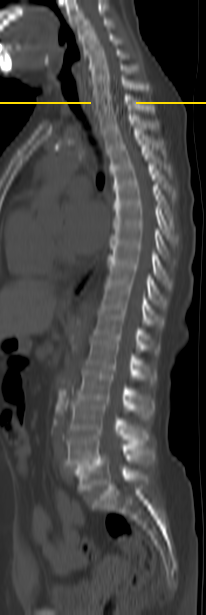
Sagittal CT along the spine; the yellow line, broken over the vertebra, marks the level of the next picture.
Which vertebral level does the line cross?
Level: T1.
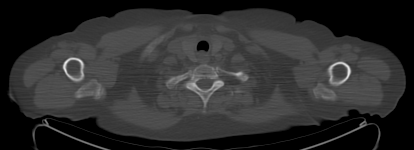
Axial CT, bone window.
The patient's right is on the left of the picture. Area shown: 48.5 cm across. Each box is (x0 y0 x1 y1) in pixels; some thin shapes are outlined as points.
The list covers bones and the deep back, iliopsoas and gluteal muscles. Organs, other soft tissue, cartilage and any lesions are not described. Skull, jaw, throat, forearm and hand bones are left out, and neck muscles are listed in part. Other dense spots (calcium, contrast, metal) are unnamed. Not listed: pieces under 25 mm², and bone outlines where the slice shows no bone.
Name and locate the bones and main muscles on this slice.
On this slice:
T1 vertebra: outline 203,64 212,67 217,76 214,79 198,79 195,84 200,89 209,89 215,81 223,83 212,92 205,106 195,91 186,87 177,88 191,78 196,67
Left 1st rib: (217 68 248 81)
Right 1st rib: (166 71 191 88)
Right clavicle: (100 78 127 94)
Left humerus: (328 61 351 85)
Right humerus: (63 57 83 81)
Left scapula: (317 86 334 98)
Right scapula: (77 82 99 96)
Left deep back muscles: (210 92 231 112)
Right deep back muscles: (175 92 200 111)